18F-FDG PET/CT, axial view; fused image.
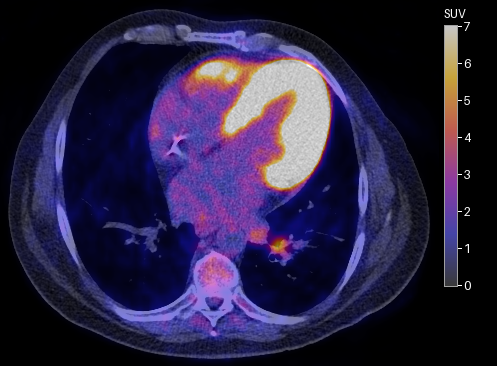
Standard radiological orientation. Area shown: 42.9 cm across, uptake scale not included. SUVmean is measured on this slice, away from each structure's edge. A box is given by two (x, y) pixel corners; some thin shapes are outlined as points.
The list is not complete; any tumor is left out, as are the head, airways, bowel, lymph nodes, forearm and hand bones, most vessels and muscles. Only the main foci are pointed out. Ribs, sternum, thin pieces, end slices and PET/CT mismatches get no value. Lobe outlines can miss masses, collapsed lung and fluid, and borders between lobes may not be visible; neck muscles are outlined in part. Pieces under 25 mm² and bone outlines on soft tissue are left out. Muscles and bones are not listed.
The slice passes through the chest.
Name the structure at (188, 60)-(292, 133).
Right ventricle, SUVmean 5.2.
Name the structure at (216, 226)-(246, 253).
Aorta, SUVmean 1.6.
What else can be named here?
Left upper lobe: (277, 98)-(358, 240); SUVmean 0.6
Right middle lobe: (63, 44)-(187, 179); SUVmean 0.5
Left atrium: (171, 149)-(267, 222); SUVmean 2.1
Myocardium: outline (293, 68) (310, 72) (321, 84) (329, 106) (329, 131) (312, 170) (301, 179) (273, 187) (270, 180) (298, 163) (316, 134) (319, 112) (316, 98) (307, 84) (299, 79) (288, 80) (273, 92) (250, 122) (237, 128) (227, 140) (223, 129) (262, 86); above SUV 7, the top of the scale
Left lower lobe: (240, 241)-(352, 314); SUVmean 0.5
Right atrium: (148, 88)-(219, 162); SUVmean 2.1
Right lower lobe: (63, 169)-(198, 310); SUVmean 0.6
Left ventricle: (227, 80)-(318, 180); above SUV 7, the top of the scale
Focal uptake in the chest, left of the midline, at (270, 238)-(286, 252): peak SUV 6.3 in this picture. A focus of increased uptake lies in the chest, left of the midline, at (251, 230)-(264, 239); peak SUV 4.1 in this picture.